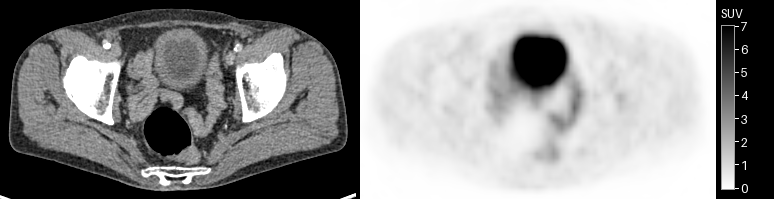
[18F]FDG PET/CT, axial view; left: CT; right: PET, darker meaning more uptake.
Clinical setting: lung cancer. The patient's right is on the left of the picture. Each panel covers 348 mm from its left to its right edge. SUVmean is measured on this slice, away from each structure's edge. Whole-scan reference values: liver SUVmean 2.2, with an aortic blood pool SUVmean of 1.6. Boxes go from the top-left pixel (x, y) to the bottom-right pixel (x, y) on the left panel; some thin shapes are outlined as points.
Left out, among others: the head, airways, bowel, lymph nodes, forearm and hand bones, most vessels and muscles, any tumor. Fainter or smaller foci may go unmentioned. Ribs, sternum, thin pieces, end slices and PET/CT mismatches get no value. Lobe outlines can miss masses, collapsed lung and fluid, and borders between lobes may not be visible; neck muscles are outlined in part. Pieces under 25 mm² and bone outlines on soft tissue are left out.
The slice passes through the pelvis.
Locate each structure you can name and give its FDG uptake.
On this slice:
Urinary bladder: (156, 29) to (205, 84); peak above SUV 7, the top of the scale
Left external iliac or femoral artery: (235, 43) to (241, 51)
Right external iliac or femoral artery: (102, 41) to (109, 48)
Left external iliac or femoral vein: (225, 50) to (235, 65)
Right external iliac or femoral vein: (110, 43) to (121, 55)
Left gluteus maximus: outline (329, 115) (334, 115) (334, 131) (323, 142) (276, 152) (231, 174) (219, 174) (219, 166) (225, 158) (258, 133); SUVmean 0.7
Right gluteus maximus: outline (24, 113) (42, 123) (72, 124) (91, 130) (117, 147) (137, 169) (137, 174) (125, 174) (75, 152) (41, 145) (25, 132); SUVmean 0.7
Left gluteus medius: (281, 52) to (334, 123); SUVmean 0.8
Right gluteus medius: (18, 59) to (58, 122); SUVmean 0.8
Left gluteus minimus: outline (296, 52) (305, 56) (303, 85) (285, 111) (272, 115) (286, 91); SUVmean 0.7
Right gluteus minimus: outline (48, 61) (54, 64) (61, 88) (78, 112) (61, 105) (48, 89); SUVmean 0.8
Left iliopsoas: (239, 30) to (291, 60); SUVmean 0.8
Right iliopsoas: (61, 32) to (108, 60); SUVmean 0.8
Left ilium and acetabulum: (237, 54) to (285, 120); SUVmean 1.0
Right ilium and acetabulum: (64, 55) to (119, 123); SUVmean 0.8
Sacrum: (142, 167) to (210, 183)